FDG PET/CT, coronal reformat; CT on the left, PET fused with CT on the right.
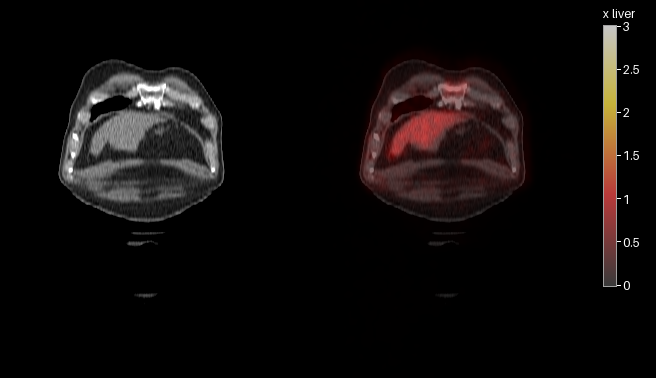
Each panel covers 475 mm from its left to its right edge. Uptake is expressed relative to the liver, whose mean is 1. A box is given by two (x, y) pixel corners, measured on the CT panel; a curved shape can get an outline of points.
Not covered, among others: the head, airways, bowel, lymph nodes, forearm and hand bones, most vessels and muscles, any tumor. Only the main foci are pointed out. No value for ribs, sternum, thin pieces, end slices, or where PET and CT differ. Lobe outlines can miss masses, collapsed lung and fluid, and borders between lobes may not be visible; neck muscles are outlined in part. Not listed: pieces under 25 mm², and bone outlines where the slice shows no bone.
The plane lies in the front part of the trunk.
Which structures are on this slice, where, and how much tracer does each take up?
Outlined structures:
- Liver: (91, 112)-(160, 152); mean uptake on this slice 0.8 times the whole liver's mean
- Middle lobe of the right lung: outline (119, 97) (121, 100) (127, 100) (125, 105) (122, 105) (121, 108) (108, 108) (107, 111) (98, 111) (95, 118) (91, 118) (94, 106) (97, 106) (98, 103) (106, 103) (107, 100) (118, 100)
- Stomach with its contents: (155, 128)-(163, 133)
- Sternum: (138, 84)-(164, 108)